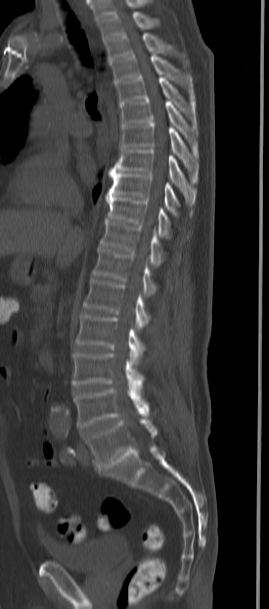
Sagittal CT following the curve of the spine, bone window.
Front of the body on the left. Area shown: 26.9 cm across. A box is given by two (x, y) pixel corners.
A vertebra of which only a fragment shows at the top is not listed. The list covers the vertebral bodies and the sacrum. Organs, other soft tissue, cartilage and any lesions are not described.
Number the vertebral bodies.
Vertebral levels from the top down:
- T1: (92, 0)-(113, 16) (only partly shown)
- T2: (99, 18)-(122, 38)
- T3: (107, 37)-(130, 56)
- T4: (112, 58)-(139, 80)
- T5: (117, 80)-(145, 101)
- T6: (121, 102)-(152, 122)
- T7: (121, 126)-(153, 146)
- T8: (117, 150)-(153, 171)
- T9: (112, 174)-(151, 197)
- T10: (110, 198)-(147, 223)
- T11: (104, 222)-(139, 248)
- T12: (96, 249)-(131, 278)
- L1: (85, 280)-(122, 310)
- L2: (77, 315)-(116, 345)
- L3: (73, 354)-(111, 383)
- L4: (75, 390)-(116, 425)
- L5: (89, 424)-(131, 464)
- Sacrum and coccyx: (109, 444)-(206, 596)